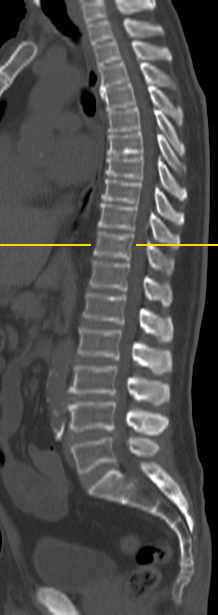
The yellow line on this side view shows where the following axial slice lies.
The line runs through the body of T11.
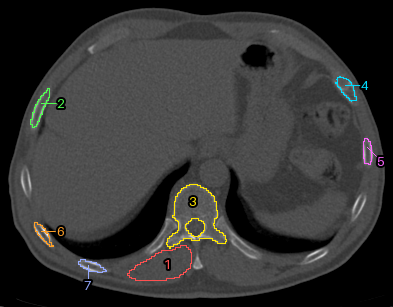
Transverse CT slice, bone window.
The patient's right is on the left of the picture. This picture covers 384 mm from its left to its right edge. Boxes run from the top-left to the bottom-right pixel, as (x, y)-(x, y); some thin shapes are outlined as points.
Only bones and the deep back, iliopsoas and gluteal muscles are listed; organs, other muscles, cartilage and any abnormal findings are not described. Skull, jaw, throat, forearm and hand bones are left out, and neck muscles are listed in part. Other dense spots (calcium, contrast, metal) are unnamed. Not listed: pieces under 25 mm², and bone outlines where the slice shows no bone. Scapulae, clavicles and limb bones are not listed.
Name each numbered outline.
1: right paraspinal muscles
2: right rib 7
3: T11
4: left rib 7
5: left rib 8
6: right rib 9
7: right rib 10
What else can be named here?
Part of T10: (194, 256)-(202, 268)
Left rib 9: (352, 193)-(365, 220)
Left rib 10: (301, 247)-(328, 263)
Left rib 11: outline (220, 217) (235, 236) (260, 253) (262, 257) (249, 257) (235, 246) (218, 227) (217, 221)
Right rib 8: (21, 165)-(31, 195)
Right rib 11: outline (169, 218) (175, 224) (174, 229) (159, 248) (151, 254) (144, 254) (144, 250) (159, 236)
Left paraspinal muscles: (203, 244)-(263, 280)